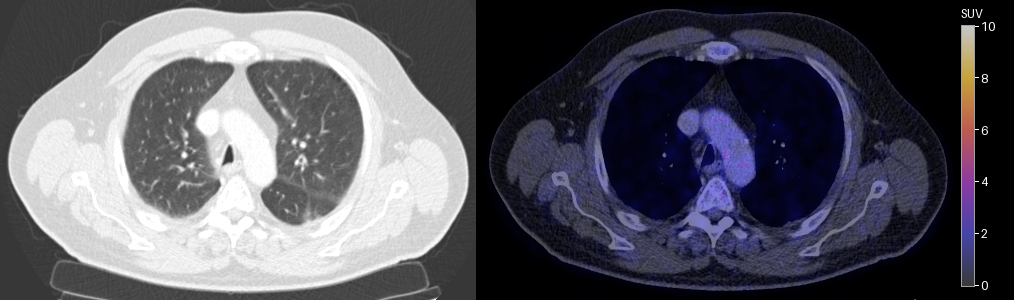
FDG PET/CT, axial view (lung window); CT on the left, PET fused with CT on the right.
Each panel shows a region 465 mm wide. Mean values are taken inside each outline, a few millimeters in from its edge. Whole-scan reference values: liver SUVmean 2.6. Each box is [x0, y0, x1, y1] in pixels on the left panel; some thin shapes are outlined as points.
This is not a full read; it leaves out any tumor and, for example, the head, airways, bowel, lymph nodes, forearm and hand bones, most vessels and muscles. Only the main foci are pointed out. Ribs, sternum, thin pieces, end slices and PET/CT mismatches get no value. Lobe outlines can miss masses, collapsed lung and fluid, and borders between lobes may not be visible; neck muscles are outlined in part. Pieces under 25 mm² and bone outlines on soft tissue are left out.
The slice passes through the chest.
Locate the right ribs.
At [115, 141, 127, 192] and [200, 208, 213, 224] and [138, 212, 165, 229].
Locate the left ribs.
Outline 328,58 344,67 364,93 370,116 370,148 364,171 366,138 362,106 351,84 329,63 and outline 343,209 348,209 347,214 335,228 318,236 309,234 319,230 328,218 333,217.
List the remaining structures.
Left deep back muscles: [239, 232, 276, 257]; SUVmean 0.9
Vertebrae (parts of two levels): [217, 178, 251, 211] and [217, 213, 228, 225] and [240, 217, 250, 223] and outline 215,220 221,220 223,226 228,223 232,226 239,226 249,220 253,222 239,233 232,246 229,233 217,225 and [200, 230, 211, 236] and [254, 230, 265, 237]; SUVmean 1.9
Left upper lobe: [246, 60, 362, 202]; SUVmean 0.5, well below the liver
Left scapula: outline 396,181 405,182 407,188 401,196 387,202 383,214 377,220 349,235 342,242 338,254 320,253 350,231 374,219 383,210; SUVmean 0.9
Right deep back muscles: [191, 230, 228, 257]; SUVmean 0.9
Left lower lobe: [262, 178, 338, 225]; SUVmean 0.6, well below the liver
Sternum: [224, 42, 256, 59]
Right upper lobe: [123, 58, 233, 217]; SUVmean 0.5, well below the liver
Aorta: [223, 110, 274, 185]; SUVmean 1.9, below the liver
Right scapula: outline 75,172 84,172 86,174 96,203 101,210 121,221 135,234 144,238 152,245 152,248 130,247 131,238 128,231 117,220 97,209 91,192 84,185 76,185 73,182 72,174; SUVmean 0.8